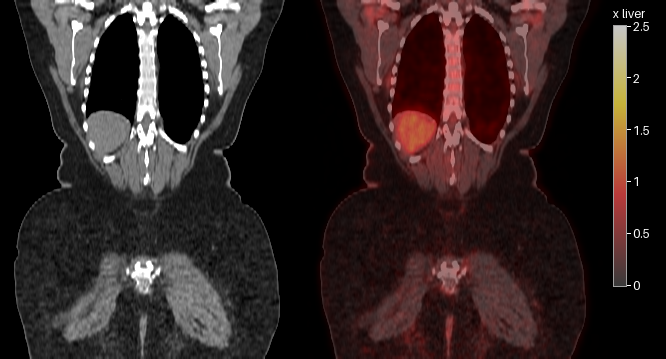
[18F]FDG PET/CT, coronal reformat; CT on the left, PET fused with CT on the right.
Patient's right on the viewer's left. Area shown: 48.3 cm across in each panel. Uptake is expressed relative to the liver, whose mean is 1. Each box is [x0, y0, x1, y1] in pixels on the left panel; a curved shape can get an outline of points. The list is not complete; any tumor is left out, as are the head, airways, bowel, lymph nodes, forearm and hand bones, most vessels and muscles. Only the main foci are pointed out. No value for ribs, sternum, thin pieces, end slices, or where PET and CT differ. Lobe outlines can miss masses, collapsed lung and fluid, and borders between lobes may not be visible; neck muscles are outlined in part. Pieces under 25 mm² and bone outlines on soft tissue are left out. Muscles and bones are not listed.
The plane lies in the back part of the trunk.
[{"structure": "liver", "location": "[87, 112, 130, 155]", "uptake": "mean uptake on this slice 1.0 times the whole liver's mean"}, {"structure": "left lower lobe", "location": "[158, 50, 203, 139]", "uptake": "mean uptake 0.3 times the liver's"}, {"structure": "right lower lobe", "location": "[86, 53, 138, 121]", "uptake": "mean uptake 0.3 times the liver's"}, {"structure": "left upper lobe", "location": "[157, 16, 199, 65]", "uptake": "mean uptake 0.3 times the liver's"}, {"structure": "right upper lobe", "location": "[95, 12, 136, 61]", "uptake": "mean uptake 0.3 times the liver's"}]